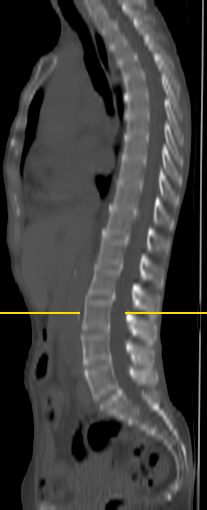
Sagittal CT along the spine; the yellow line, broken over the vertebra, marks the level of the next picture.
The line runs through the body of L3.
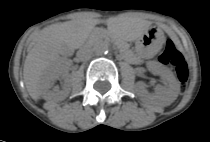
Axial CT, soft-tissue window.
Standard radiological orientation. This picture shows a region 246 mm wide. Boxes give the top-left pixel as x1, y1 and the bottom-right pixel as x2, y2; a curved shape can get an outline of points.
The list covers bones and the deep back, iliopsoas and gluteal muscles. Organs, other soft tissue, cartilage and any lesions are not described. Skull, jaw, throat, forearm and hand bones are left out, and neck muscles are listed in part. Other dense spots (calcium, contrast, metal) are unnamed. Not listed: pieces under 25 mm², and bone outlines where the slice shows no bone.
On this slice:
Part of L2: x1=97 y1=111 x2=104 y2=121 and x1=90 y1=96 x2=97 y2=104
L3 vertebra: outline 100,58 114,64 118,85 133,96 122,95 118,102 110,94 103,98 95,94 84,105 84,96 74,95 85,88 90,63
Left deep back muscles: x1=108 y1=99 x2=151 y2=127
Right deep back muscles: x1=49 y1=102 x2=95 y2=128
Left psoas: x1=119 y1=63 x2=134 y2=89
Right psoas: x1=70 y1=68 x2=83 y2=91